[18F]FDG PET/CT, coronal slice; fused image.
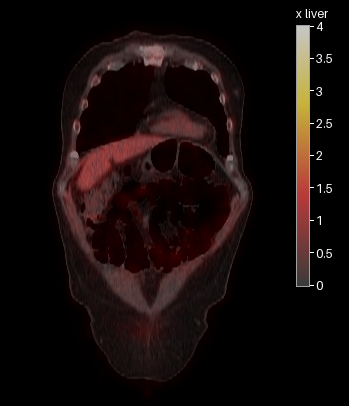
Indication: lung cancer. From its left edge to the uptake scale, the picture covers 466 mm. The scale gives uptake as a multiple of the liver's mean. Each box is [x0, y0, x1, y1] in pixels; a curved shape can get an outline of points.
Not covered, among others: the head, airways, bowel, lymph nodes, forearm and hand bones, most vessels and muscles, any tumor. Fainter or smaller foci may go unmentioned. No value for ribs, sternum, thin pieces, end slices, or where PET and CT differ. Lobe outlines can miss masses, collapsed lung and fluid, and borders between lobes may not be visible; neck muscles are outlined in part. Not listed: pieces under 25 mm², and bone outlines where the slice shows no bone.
The plane lies in the front part of the trunk.
On this slice:
- Liver: outline 133,137 163,137 163,140 162,143 157,143 156,146 144,149 138,155 130,155 124,161 114,161 112,155 108,159 110,165 107,171 104,171 101,177 92,186 88,187 88,190 79,190 76,181 89,153 93,153 94,150 102,150 103,147 108,147 109,144 116,144 117,141 132,141; here 0.8 times the whole liver's mean
- Middle lobe of the right lung: [76, 97, 143, 149]; about 0.1 x liver
- Upper lobe of the left lung: [166, 66, 228, 155]; about 0.1 x liver
- Upper lobe of the right lung: [89, 66, 152, 102]; about 0.1 x liver
- Stomach with its contents: [141, 137, 215, 174]; about 0.2 x liver
- Heart muscle: [197, 125, 204, 133]
- Right ventricle: [152, 109, 198, 136]; about 0.5 x liver
- Sternum: [141, 44, 163, 65]
- Right ribs: [81, 100, 87, 108] and [73, 122, 80, 130]
- Left ribs: [211, 75, 217, 83] and [220, 94, 224, 105] and [226, 119, 231, 130]